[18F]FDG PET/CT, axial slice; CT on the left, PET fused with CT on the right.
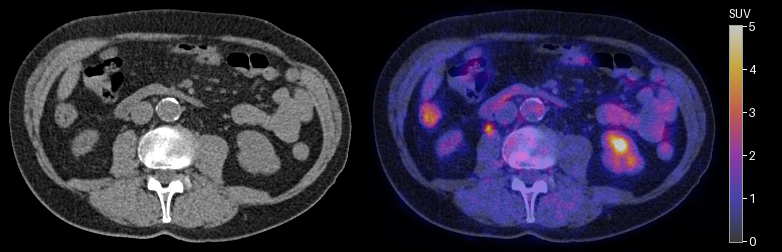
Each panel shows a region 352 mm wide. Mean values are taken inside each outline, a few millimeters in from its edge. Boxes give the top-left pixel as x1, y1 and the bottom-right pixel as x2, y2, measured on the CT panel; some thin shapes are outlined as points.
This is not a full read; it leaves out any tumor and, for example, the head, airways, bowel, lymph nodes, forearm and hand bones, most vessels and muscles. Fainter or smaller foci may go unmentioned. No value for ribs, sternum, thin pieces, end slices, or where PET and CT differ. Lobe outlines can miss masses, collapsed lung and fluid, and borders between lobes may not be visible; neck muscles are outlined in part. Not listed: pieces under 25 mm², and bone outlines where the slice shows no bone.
Abdomen.
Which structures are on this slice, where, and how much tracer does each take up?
[{"structure": "left kidney", "location": "x1=237 y1=130 x2=279 y2=172", "uptake": "SUVmean about 3.1"}, {"structure": "right kidney", "location": "x1=73 y1=130 x2=98 y2=155"}, {"structure": "liver", "location": "x1=57 y1=62 x2=81 y2=98"}, {"structure": "aorta", "location": "x1=156 y1=98 x2=181 y2=120", "uptake": "SUVmean about 1.6"}, {"structure": "inferior vena cava", "location": "x1=131 y1=101 x2=153 y2=123", "uptake": "SUVmean about 1.0"}, {"structure": "left deep back muscles", "location": "x1=173 y1=186 x2=233 y2=226", "uptake": "SUVmean about 1.0"}, {"structure": "right deep back muscles", "location": "x1=93 y1=186 x2=159 y2=223", "uptake": "SUVmean about 0.9"}, {"structure": "left psoas", "location": "x1=199 y1=135 x2=226 y2=177", "uptake": "SUVmean about 0.8"}, {"structure": "right psoas", "location": "x1=113 y1=132 x2=136 y2=174", "uptake": "SUVmean about 1.0"}, {"structure": "vertebrae (parts of two levels)", "location": "x1=137 y1=127 x2=187 y2=168 and x1=185 y1=178 x2=190 y2=186 and outline 151,179 158,182 163,189 171,182 181,182 182,191 174,192 170,198 170,218 167,222 163,220 159,195 155,189 148,188", "uptake": "SUVmean about 1.6"}]
Increased uptake in or close to the left kidney lies at x1=248 y1=138 x2=262 y2=152; peak over SUV 5, where the scale ends.